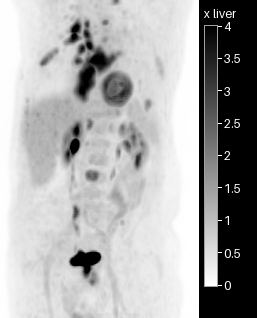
FDG PET maximum intensity projection (MIP), seen from 35° left of the front (left anterior oblique), shoulders to thighs, in inverted gray scale.
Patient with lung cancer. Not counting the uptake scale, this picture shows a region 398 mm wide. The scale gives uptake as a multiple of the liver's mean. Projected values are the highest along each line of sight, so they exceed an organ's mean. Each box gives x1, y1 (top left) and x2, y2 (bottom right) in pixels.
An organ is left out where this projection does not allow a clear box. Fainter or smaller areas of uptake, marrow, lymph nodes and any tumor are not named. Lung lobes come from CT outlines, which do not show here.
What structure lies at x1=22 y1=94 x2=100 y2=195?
Liver, projected value about 1.1 x the liver's mean.
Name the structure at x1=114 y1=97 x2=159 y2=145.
Spleen, projected value about 0.9 x the liver's mean.
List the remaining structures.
Urinary bladder: x1=67 y1=249 x2=103 y2=278; peak above 4 times the liver's mean, the top of the scale
Right kidney: x1=58 y1=117 x2=90 y2=165; peak above 4 times the liver's mean, the top of the scale
Left kidney: x1=115 y1=122 x2=151 y2=170; peak uptake 3.6 times the liver's mean
Heart: x1=65 y1=60 x2=134 y2=113; peak above 4 times the liver's mean, the top of the scale
An area of increased uptake lies in the chest, right of the midline, covering x1=71 y1=54 x2=96 y2=103; peak above 4 times the liver's mean, the top of the scale. Increased uptake in the chest, near the midline covers x1=71 y1=19 x2=121 y2=68 (peak above 4 times the liver's mean, the top of the scale). A focus of increased uptake lies over a right rib, at x1=38 y1=49 x2=54 y2=65; peak uptake 2.7 times the liver's mean. A focus of increased uptake lies over the spine, at x1=85 y1=169 x2=99 y2=180; peak uptake 2.6 times the liver's mean.
Further areas of uptake project over the abdomen or pelvis at x1=72 y1=204 x2=79 y2=218; peak uptake 3.1 times the liver's mean.